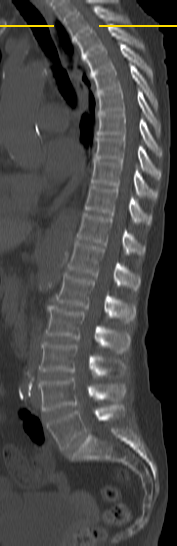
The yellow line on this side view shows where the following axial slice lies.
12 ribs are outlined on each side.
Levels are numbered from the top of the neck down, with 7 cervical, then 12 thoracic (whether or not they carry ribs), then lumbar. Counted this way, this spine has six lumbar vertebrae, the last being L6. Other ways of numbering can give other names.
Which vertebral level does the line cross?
The line crosses the T3 vertebral body.
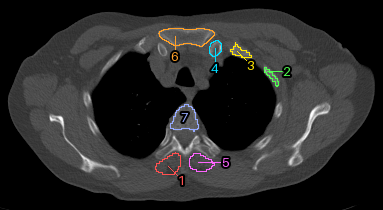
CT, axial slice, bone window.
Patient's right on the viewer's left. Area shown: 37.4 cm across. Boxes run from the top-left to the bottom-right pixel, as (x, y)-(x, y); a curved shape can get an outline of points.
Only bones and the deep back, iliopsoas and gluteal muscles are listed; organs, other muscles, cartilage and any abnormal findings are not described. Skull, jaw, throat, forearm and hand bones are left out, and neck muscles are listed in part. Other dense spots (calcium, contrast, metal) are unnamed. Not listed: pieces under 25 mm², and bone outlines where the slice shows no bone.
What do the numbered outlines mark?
1: right deep back muscles
2: left 2nd rib
3: left 1st rib
4: left clavicle
5: left deep back muscles
6: sternum
7: T3 vertebra
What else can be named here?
Part of T4: outline (173, 136) (184, 150) (192, 139) (198, 136) (198, 142) (209, 147) (214, 155) (207, 157) (203, 152) (193, 148) (186, 154) (173, 149) (163, 158) (156, 157) (159, 150) (172, 142)
Left 3rd rib: (275, 102)-(282, 117)
Left 4th rib: (200, 133)-(219, 153) and (255, 136)-(271, 149)
Right 1st rib: (135, 44)-(145, 52)
Right 2nd rib: (101, 53)-(120, 74)
Right 3rd rib: (84, 93)-(91, 108)
Right 4th rib: (157, 129)-(170, 154) and (87, 116)-(98, 135)
Right clavicle: (158, 42)-(167, 55)
Left scapula: outline (324, 101) (330, 103) (329, 111) (313, 121) (301, 146) (302, 160) (299, 163) (287, 164) (288, 150) (264, 158) (254, 168) (263, 153) (275, 147) (276, 151) (279, 150) (277, 141) (292, 144) (303, 133) (311, 109)
Right scapula: outline (50, 114) (62, 116) (66, 137) (81, 153) (102, 164) (114, 164) (118, 173) (108, 168) (97, 168) (89, 172) (82, 169) (79, 155) (64, 139) (61, 126) (50, 120)